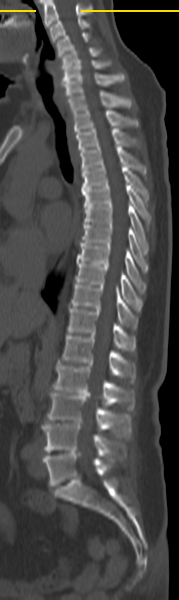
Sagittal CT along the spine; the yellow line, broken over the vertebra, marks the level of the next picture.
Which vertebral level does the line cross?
The line crosses the C2 vertebral body.
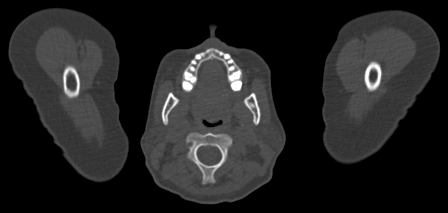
Axial CT, bone window.
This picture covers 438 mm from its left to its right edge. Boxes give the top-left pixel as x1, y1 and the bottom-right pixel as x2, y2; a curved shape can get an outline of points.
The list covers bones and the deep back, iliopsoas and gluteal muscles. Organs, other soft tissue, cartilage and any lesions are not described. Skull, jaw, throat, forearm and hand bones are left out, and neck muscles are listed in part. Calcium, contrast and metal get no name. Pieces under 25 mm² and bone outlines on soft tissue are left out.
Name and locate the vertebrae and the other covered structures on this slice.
Structures:
C2: x1=186 y1=133 x2=231 y2=183
Left humerus: x1=364 y1=60 x2=381 y2=91
Right humerus: x1=63 y1=64 x2=79 y2=99